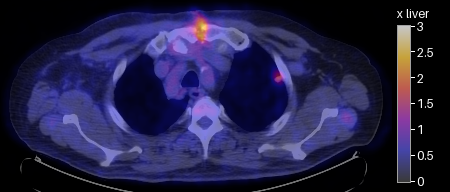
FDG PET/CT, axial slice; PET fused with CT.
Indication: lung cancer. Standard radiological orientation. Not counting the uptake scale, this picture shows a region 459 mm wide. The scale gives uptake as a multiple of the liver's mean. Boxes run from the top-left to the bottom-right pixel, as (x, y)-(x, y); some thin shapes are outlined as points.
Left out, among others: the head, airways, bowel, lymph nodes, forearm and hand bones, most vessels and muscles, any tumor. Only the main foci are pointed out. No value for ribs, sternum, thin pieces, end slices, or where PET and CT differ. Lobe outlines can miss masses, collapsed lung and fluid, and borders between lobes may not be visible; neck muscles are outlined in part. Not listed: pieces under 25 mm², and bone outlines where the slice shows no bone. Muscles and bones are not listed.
Lower neck and top of the chest.
Structures:
- Lower lobe of the left lung: (237, 120)-(265, 130)
- Upper lobe of the left lung: (221, 47)-(286, 123); about 0.3 x liver
- Upper lobe of the right lung: (115, 56)-(187, 133); about 0.2 x liver
There is a focus of increased uptake in the chest, near the midline, next to the sternum (up to 2.5 x liver), at (193, 17)-(207, 42).